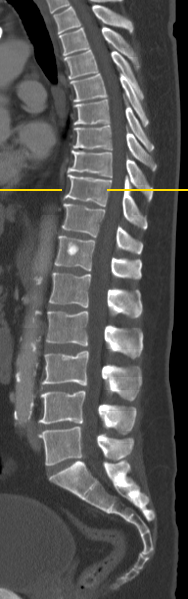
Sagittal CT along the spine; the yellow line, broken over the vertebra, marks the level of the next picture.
Level: T10.
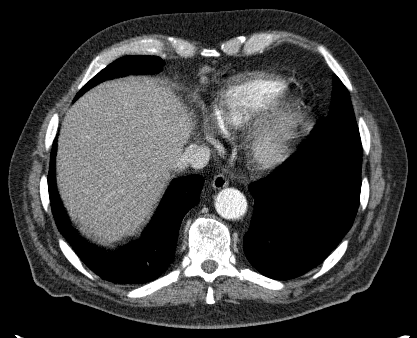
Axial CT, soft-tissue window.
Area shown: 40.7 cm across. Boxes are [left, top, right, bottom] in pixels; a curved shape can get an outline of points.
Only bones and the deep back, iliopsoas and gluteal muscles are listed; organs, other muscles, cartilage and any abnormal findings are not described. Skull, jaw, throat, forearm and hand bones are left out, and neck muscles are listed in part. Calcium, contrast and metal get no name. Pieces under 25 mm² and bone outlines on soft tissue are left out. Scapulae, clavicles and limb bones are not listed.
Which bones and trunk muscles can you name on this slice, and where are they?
[{"structure": "part of T9", "location": "[206, 287, 213, 303]"}, {"structure": "T10 vertebra", "location": "[185, 218, 239, 280]"}, {"structure": "left 6th rib", "location": "[320, 49, 351, 89]"}, {"structure": "left 7th rib", "location": "[358, 118, 368, 154]"}, {"structure": "left 8th rib", "location": "[360, 178, 368, 208]"}, {"structure": "left 9th rib", "location": "[314, 241, 347, 277]"}, {"structure": "left 10th rib", "location": "outline 232,256 238,266 276,281 280,284 280,288 268,288 247,280 241,270 232,263"}, {"structure": "right 6th rib", "location": "[78, 60, 105, 88]"}, {"structure": "right 7th rib", "location": "[46, 115, 57, 148]"}, {"structure": "right 8th rib", "location": "[40, 176, 48, 209]"}, {"structure": "right 9th rib", "location": "[60, 241, 91, 277]"}, {"structure": "right 10th rib", "location": "outline 187,257 188,263 173,282 147,294 129,295 134,290 167,276 179,268"}, {"structure": "left deep back muscles", "location": "[215, 279, 270, 300]"}, {"structure": "right deep back muscles", "location": "[157, 279, 205, 302]"}]